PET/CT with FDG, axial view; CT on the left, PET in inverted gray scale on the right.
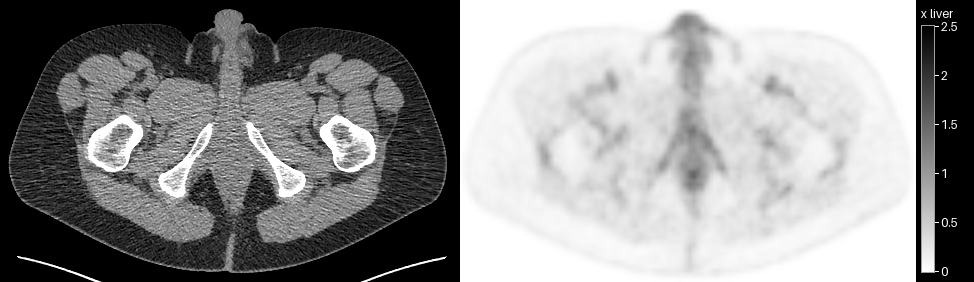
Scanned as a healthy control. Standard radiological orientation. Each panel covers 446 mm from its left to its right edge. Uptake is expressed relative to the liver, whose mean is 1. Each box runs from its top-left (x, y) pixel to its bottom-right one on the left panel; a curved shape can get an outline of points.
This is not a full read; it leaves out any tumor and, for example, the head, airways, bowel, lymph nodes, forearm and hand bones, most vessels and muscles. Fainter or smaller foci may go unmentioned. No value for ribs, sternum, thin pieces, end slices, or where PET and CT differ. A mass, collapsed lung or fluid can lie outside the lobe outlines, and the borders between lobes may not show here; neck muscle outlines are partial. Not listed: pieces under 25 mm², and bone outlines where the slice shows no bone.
Pelvic level.
Anatomy and uptake:
- Left gluteus maximus: (260, 172) to (378, 241); mean uptake 0.3 times the liver's
- Right gluteus maximus: (85, 172) to (210, 240); mean uptake 0.3 times the liver's
- Left iliopsoas: (319, 98) to (336, 117); mean uptake 0.4 times the liver's
- Right iliopsoas: (123, 99) to (144, 117); mean uptake 0.4 times the liver's
- Left inferior pubic (ischiopubic) ramus and ischium: outline (247, 122) (258, 130) (267, 148) (279, 161) (303, 173) (303, 188) (298, 192) (290, 197) (279, 195) (276, 175) (251, 143) (245, 128); mean uptake 0.3 times the liver's
- Right inferior pubic (ischiopubic) ramus and ischium: outline (208, 124) (212, 124) (209, 141) (190, 165) (184, 181) (184, 194) (181, 197) (167, 194) (160, 188) (159, 176) (184, 160); mean uptake 0.3 times the liver's
- Left femur: (319, 115) to (375, 172); mean uptake 0.2 times the liver's
- Right femur: (88, 115) to (142, 171); mean uptake 0.2 times the liver's